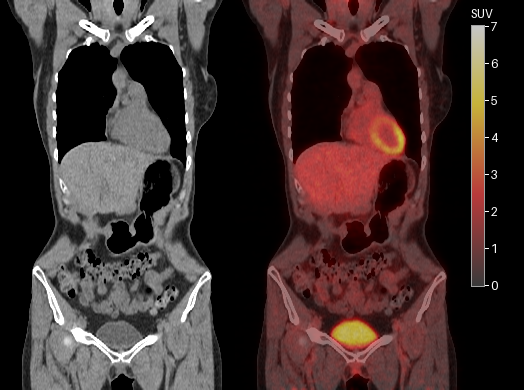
FDG PET/CT, coronal slice; left: CT; right: fused PET/CT.
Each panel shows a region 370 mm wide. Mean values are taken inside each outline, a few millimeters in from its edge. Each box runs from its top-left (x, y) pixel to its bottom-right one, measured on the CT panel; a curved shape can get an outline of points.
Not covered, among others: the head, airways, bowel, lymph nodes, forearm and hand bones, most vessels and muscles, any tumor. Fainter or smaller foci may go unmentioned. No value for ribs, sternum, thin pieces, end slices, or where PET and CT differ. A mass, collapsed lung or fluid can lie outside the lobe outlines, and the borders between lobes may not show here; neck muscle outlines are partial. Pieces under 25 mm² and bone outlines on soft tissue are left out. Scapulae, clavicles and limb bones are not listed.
The plane lies in the front part of the trunk.
[{"structure": "liver", "location": "(60, 142) to (155, 213)", "uptake": "mean SUV 2.2"}, {"structure": "lower lobe of the left lung", "location": "(171, 146) to (184, 162)"}, {"structure": "lower lobe of the right lung", "location": "(57, 112) to (100, 160)", "uptake": "mean SUV 0.3"}, {"structure": "middle lobe of the right lung", "location": "(57, 97) to (112, 138)", "uptake": "mean SUV 0.2"}, {"structure": "upper lobe of the left lung", "location": "(121, 43) to (184, 149)", "uptake": "mean SUV 0.3"}, {"structure": "upper lobe of the right lung", "location": "(56, 45) to (116, 100)", "uptake": "mean SUV 0.3"}, {"structure": "stomach with its contents", "location": "(119, 157) to (178, 252)", "uptake": "mean SUV 0.7"}, {"structure": "heart muscle", "location": "outline (148, 111) (158, 116) (170, 133) (170, 145) (164, 153) (151, 151) (138, 134) (138, 114)", "uptake": "mean SUV 3.0"}, {"structure": "right atrium", "location": "(107, 101) to (116, 123)"}, {"structure": "left ventricle", "location": "(144, 118) to (167, 151)", "uptake": "mean SUV 2.6"}, {"structure": "right ventricle", "location": "(112, 94) to (148, 149)", "uptake": "mean SUV 2.1"}, {"structure": "aorta", "location": "(112, 69) to (125, 91)", "uptake": "mean SUV 1.7"}, {"structure": "left iliac or femoral artery", "location": "(161, 319) to (165, 325)"}, {"structure": "right iliac or femoral artery", "location": "(79, 315) to (81, 320)"}, {"structure": "left iliac or femoral vein", "location": "(157, 322) to (162, 335)"}, {"structure": "right iliac or femoral vein", "location": "(80, 319) to (85, 329)"}, {"structure": "pulmonary artery", "location": "(128, 81) to (145, 98)", "uptake": "mean SUV 1.6"}, {"structure": "left gluteus medius", "location": "(201, 307) to (205, 320)"}, {"structure": "right gluteus medius", "location": "(32, 294) to (39, 333)", "uptake": "mean SUV 0.9"}, {"structure": "left gluteus minimus", "location": "(192, 292) to (203, 321)", "uptake": "mean SUV 0.8"}, {"structure": "right gluteus minimus", "location": "(38, 281) to (50, 327)", "uptake": "mean SUV 0.9"}, {"structure": "left iliopsoas muscle", "location": "(165, 287) to (193, 357)", "uptake": "mean SUV 1.0"}, {"structure": "right iliopsoas muscle", "location": "(53, 291) to (79, 327) and (53, 349) to (71, 363)", "uptake": "mean SUV 0.9"}, {"structure": "left pelvic bone", "location": "outline (146, 336) (155, 336) (156, 338) (154, 342) (144, 344) (132, 355) (129, 363) (121, 361) (121, 352) (128, 351) (135, 343) and outline (205, 272) (208, 272) (209, 278) (197, 289) (193, 305) (186, 313) (184, 320) (182, 320) (182, 315) (190, 301) (191, 294) (200, 277)", "uptake": "mean SUV 1.1"}, {"structure": "right pelvic bone", "location": "outline (74, 328) (89, 332) (110, 351) (117, 352) (119, 354) (118, 361) (113, 361) (112, 363) (110, 358) (92, 342) (86, 344) (76, 340) (71, 331) and outline (34, 266) (38, 266) (43, 272) (43, 276) (61, 313) (62, 323) (59, 323) (54, 318) (46, 289) (40, 279) (32, 273)", "uptake": "mean SUV 0.9"}, {"structure": "right ribs", "location": "(83, 37) to (90, 46) and (66, 51) to (70, 57) and (55, 73) to (57, 81) and (53, 94) to (55, 102) and (53, 112) to (55, 119) and (53, 127) to (55, 136) and (54, 150) to (57, 160) and (60, 180) to (65, 190)"}, {"structure": "left ribs", "location": "(145, 36) to (155, 42) and (169, 45) to (174, 53) and (182, 69) to (184, 76) and (183, 90) to (186, 98) and (185, 114) to (186, 123) and (187, 131) to (189, 141) and (185, 157) to (189, 170)"}]
Further areas of uptake in the abdomen or pelvis: (98, 321) to (139, 344); SUV up to 5.6 here.